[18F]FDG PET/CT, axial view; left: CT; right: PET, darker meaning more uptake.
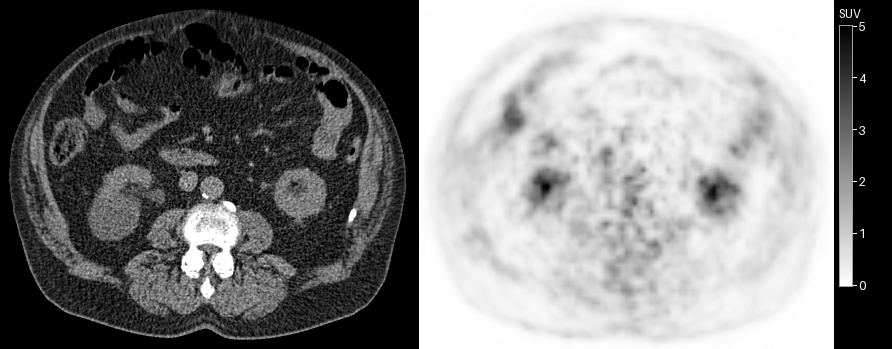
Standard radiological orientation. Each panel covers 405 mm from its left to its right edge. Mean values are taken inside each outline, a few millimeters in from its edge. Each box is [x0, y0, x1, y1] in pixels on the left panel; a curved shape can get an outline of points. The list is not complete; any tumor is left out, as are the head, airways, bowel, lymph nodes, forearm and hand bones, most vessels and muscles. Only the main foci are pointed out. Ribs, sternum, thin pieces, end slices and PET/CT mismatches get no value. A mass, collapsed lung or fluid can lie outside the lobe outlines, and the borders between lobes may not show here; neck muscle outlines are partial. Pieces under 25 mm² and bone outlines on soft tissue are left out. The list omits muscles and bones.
Abdomen.
Structures:
- Left kidney: [274, 168, 325, 218]; SUVmean 2.4
- Right kidney: [89, 165, 151, 238]; SUVmean 1.5
- Aorta: [200, 175, 223, 198]; SUVmean 1.9
- Inferior vena cava: [178, 171, 197, 190]; SUVmean 1.7
On PET there is increased uptake at [290, 186, 296, 198], in or next to the left kidney (peak SUV 4.8 in this picture). On PET there is increased uptake at [123, 183, 130, 192], in or next to the right kidney (peak above SUV 5, the top of the scale).